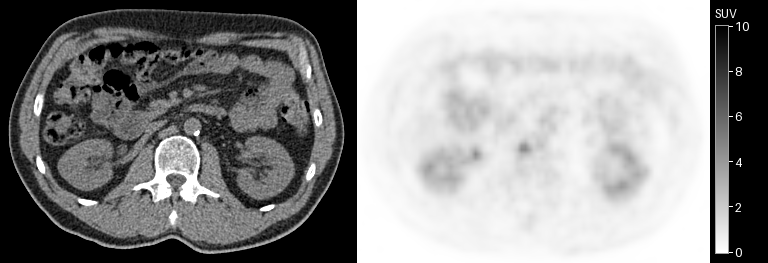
18F-FDG PET/CT, transverse slice; left: CT; right: PET, darker meaning more uptake.
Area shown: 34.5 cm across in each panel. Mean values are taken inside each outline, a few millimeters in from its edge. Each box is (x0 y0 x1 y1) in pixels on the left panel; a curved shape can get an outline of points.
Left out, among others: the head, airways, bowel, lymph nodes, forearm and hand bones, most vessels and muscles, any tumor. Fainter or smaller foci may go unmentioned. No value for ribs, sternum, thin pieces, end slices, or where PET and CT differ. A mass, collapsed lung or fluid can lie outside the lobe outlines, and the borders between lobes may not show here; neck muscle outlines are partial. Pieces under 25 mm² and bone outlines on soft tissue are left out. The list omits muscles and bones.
Abdomen.
Left kidney, (236 137 294 199), mean SUV 2.6. Right kidney, (58 138 112 189), mean SUV 2.5. The pancreas is at (149 100 171 116). The aorta is at (184 118 201 134), mean SUV 1.8. IVC: (145 121 161 131).
Focal uptake in the spine, at (164 145 169 150): SUV up to 4.5 here.